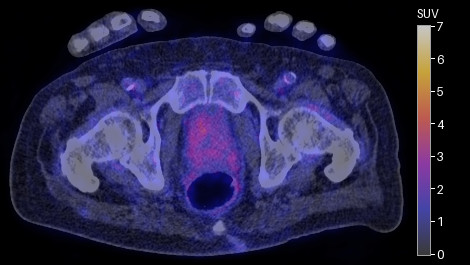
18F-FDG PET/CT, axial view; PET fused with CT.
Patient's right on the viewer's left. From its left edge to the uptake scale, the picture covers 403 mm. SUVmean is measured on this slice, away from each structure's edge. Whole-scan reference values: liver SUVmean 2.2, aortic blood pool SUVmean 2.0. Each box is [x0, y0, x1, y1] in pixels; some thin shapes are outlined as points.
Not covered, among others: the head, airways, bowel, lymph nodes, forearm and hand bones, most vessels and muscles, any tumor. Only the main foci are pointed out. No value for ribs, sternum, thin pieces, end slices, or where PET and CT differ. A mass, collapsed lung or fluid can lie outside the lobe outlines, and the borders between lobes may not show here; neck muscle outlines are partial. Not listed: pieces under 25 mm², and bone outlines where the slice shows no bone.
The slice passes through the pelvis.
The urinary bladder is at [188, 106, 228, 142], peak SUV 3.4 in this picture. Left femoral artery at [285, 71, 296, 83]. Right femoral artery at [121, 78, 133, 89]. The left femoral vein is at [274, 79, 284, 89]. Right femoral vein at [134, 79, 145, 92]. The left gluteus maximus is at [244, 176, 377, 230], SUVmean 0.6. The right gluteus maximus is at outline 57,188 65,188 103,204 153,205 183,219 193,228 194,234 191,237 161,234 84,217 58,198, SUVmean 0.6. Left iliopsoas, [295, 81, 333, 115], SUVmean 0.8. Right iliopsoas, [92, 84, 123, 106], SUVmean 0.7. The left acetabulum, ischium and pubic bone are at outline 212,71 236,76 261,107 276,111 265,119 268,135 274,141 282,139 299,150 299,160 291,165 277,186 263,187 258,180 260,110 251,100 240,112 209,103, SUVmean 1.0. Right acetabulum, ischium and pubic bone outline 188,71 202,71 205,101 182,113 175,112 167,101 159,105 156,129 160,139 159,166 163,186 159,190 146,189 120,159 136,150 141,142 145,144 149,140 151,127 140,113 153,107 174,86 178,76: SUVmean 1.2. The coccyx or lowest sacrum is at [214, 222, 222, 232]. Left femur [278, 106, 359, 181]: SUVmean 0.6. The right femur is at [60, 110, 142, 191], SUVmean 0.7.